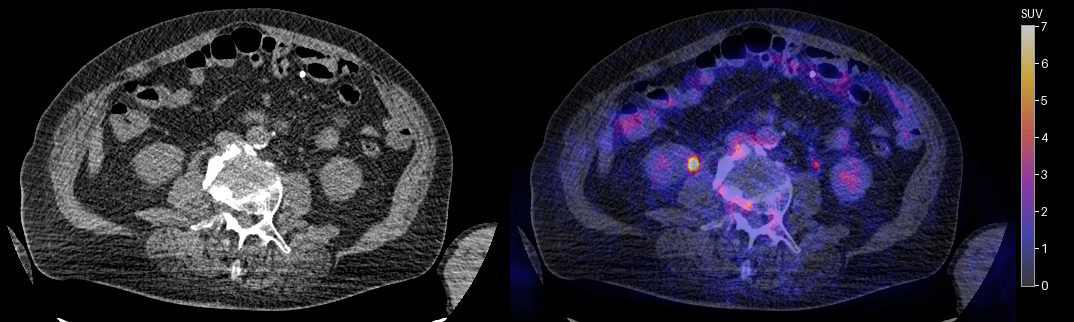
[18F]FDG PET/CT, transverse slice; left: CT; right: fused PET/CT.
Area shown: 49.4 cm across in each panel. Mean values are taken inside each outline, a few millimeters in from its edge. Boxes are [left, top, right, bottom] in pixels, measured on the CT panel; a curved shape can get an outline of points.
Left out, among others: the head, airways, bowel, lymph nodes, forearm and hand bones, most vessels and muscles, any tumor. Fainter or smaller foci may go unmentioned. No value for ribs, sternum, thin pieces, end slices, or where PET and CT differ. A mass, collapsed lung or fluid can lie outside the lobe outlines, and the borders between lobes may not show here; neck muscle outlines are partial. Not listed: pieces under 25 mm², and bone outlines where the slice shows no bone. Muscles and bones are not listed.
Abdominal level.
Left kidney, [320, 157, 361, 199], SUVmean 2.1. The right kidney is at [134, 141, 183, 185]. Liver: [88, 126, 102, 173]. Aorta, [247, 126, 269, 147], SUVmean 2.0. Inferior vena cava at [214, 131, 233, 145].
On PET there is increased uptake at [177, 156, 188, 171], in or next to the right kidney (peak above SUV 7, the top of the scale).